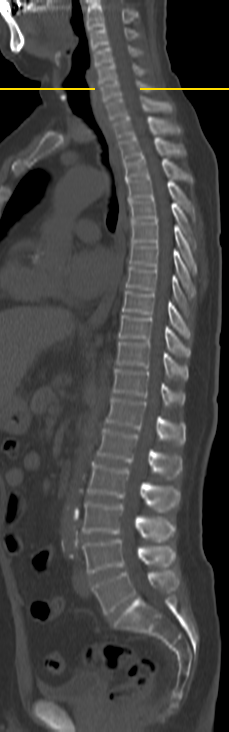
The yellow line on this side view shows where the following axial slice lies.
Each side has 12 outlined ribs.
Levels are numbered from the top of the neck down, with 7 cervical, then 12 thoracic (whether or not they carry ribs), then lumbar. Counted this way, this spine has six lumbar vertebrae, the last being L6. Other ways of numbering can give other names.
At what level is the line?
The slice is at C6.
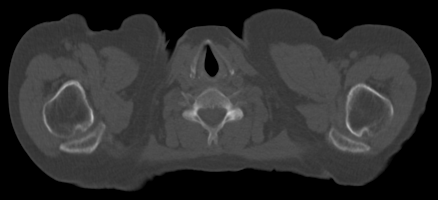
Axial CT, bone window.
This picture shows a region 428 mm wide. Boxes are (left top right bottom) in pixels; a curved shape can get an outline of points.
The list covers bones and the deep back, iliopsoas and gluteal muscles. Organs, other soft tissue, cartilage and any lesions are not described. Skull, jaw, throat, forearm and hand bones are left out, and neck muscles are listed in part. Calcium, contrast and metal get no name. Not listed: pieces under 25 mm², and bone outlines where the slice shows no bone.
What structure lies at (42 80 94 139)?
Right humerus.
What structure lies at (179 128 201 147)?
Right deep back muscles (part).
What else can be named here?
Right scapula: (60 123 104 153)
C6 vertebra: outline 209,88 217,89 225,97 238,91 229,101 235,112 241,112 240,119 224,122 217,131 217,141 212,139 209,144 209,131 200,122 182,116 184,111 192,110 195,100 189,98 188,104 181,104 185,101 182,92 197,97
Left deep back muscles (part): (222 125 246 148)
Left scapula: (329 128 369 152)
Left humerus: (345 83 393 137)